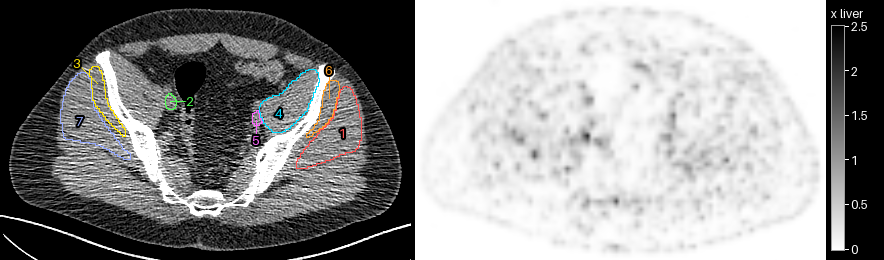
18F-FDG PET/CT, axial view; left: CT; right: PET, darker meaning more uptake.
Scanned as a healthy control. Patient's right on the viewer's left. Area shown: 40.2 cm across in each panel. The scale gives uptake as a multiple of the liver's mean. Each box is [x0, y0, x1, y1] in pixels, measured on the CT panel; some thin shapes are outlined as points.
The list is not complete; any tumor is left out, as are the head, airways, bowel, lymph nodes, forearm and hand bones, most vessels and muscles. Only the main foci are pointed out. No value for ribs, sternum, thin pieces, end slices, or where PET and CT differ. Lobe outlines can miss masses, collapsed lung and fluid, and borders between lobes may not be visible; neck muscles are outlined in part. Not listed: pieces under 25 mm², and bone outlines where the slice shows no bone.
The slice passes through the pelvis.
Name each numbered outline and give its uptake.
1: left gluteus medius, about 0.3 x liver
2: right iliac vein
3: right gluteus minimus, about 0.3 x liver
4: left iliopsoas muscle, about 0.2 x liver
5: left iliac vein
6: left gluteus minimus, about 0.1 x liver
7: right gluteus medius, about 0.4 x liver
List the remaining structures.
Left iliac artery: [254, 100, 261, 108]
Right iliac artery: [163, 84, 170, 94]
Left gluteus maximus: [248, 155, 361, 222]; about 0.2 x liver
Right gluteus maximus: [59, 140, 165, 219]; about 0.2 x liver
Right iliopsoas muscle: [114, 60, 164, 123]; about 0.2 x liver
Left iliac bone: outline 323,64 332,67 335,74 322,90 318,117 291,146 281,168 260,191 257,187 263,147 272,137 290,129 308,111 319,86 319,67; about 0.4 x liver
Right iliac bone: outline 102,52 108,52 122,102 153,133 161,172 155,180 146,172 128,129 109,103 105,73 95,60; about 0.4 x liver
Sacrum: outline 259,152 258,185 253,199 245,206 223,206 216,216 208,213 196,216 185,203 163,199 162,180 180,198 190,197 200,190 215,190 226,201 236,200 256,176; about 0.5 x liver